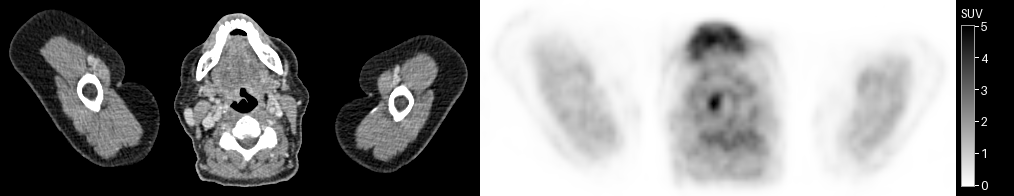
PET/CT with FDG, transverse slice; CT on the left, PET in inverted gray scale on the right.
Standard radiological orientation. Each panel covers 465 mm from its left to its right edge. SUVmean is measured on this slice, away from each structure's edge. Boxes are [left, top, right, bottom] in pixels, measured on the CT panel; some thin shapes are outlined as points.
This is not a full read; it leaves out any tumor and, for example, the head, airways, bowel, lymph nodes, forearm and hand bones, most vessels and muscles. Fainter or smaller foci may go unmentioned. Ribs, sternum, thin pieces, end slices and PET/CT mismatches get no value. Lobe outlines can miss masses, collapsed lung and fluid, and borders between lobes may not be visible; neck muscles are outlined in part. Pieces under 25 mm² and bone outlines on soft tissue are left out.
Level of the middle cervical spine.
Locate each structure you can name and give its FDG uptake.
Left humerus, [389, 85, 413, 121], SUVmean about 1.2. Right humerus, [77, 73, 102, 111], SUVmean about 1.1. Cervical vertebrae (parts of two levels) at [234, 117, 258, 134] and outline 267,127 272,129 275,143 262,146 249,159 245,159 232,146 222,146 221,138 227,133 242,149 250,150 259,142 and [253, 129, 260, 136] and [234, 130, 240, 136].
There is a focus of increased uptake at the level of the middle of the neck, right of the midline, in front of the spine (peak over SUV 5, where the scale ends), at [231, 98, 237, 108]. A focus of increased uptake lies at the level of the middle of the neck, over 4 cm in front of the spine, at [225, 35, 237, 44]; peak SUV 4.8 in this picture.